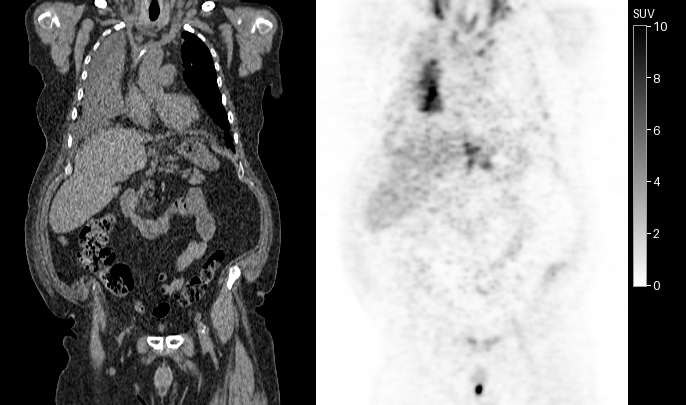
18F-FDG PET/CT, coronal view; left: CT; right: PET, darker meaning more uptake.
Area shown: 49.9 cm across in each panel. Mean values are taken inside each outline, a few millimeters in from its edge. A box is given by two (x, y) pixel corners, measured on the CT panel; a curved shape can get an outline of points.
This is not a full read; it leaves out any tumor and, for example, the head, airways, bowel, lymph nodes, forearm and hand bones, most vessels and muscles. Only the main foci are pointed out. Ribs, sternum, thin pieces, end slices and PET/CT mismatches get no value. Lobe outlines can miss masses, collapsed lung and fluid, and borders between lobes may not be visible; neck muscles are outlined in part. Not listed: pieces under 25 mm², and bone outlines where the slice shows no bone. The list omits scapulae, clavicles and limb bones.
The plane lies in the middle of the trunk.
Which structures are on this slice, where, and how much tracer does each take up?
Anatomy and uptake:
- Liver: (49, 127)-(170, 233); mean SUV 2.6
- Upper lobe of the left lung: (181, 32)-(228, 130) and (225, 133)-(231, 147); mean SUV 0.7, well below the liver
- Pancreas: (183, 169)-(203, 183) and (136, 180)-(152, 201) and (146, 202)-(150, 207); mean SUV 1.6, below the liver
- Stomach with its contents: (175, 137)-(218, 171); mean SUV 1.7, below the liver
- Heart muscle: outline (168, 92) (185, 92) (194, 97) (199, 113) (192, 125) (178, 130) (162, 123) (159, 117) (160, 114) (171, 124) (182, 124) (190, 117) (192, 111) (187, 100) (181, 96) (169, 96) (167, 95); mean SUV 1.1, below the liver
- Left atrium: (157, 105)-(163, 111)
- Right atrium: (126, 86)-(153, 125); mean SUV 1.8, below the liver
- Left ventricle: (157, 94)-(191, 123); mean SUV 1.4, below the liver
- Aorta: (138, 49)-(163, 100); mean SUV 1.8, below the liver
- Left iliac or femoral artery: outline (197, 317) (199, 317) (199, 320) (203, 322) (207, 328) (207, 333) (212, 341) (212, 348) (209, 348) (204, 332) (200, 329) (200, 326) (197, 325)
- Right iliac or femoral artery: (118, 334)-(121, 340)
- Left iliac or femoral vein: (197, 326)-(206, 346)
- Portal or splenic vein: (121, 174)-(128, 179) and (180, 172)-(187, 179)
- Pulmonary artery: (157, 64)-(174, 83); mean SUV 2.0, below the liver
- Left iliopsoas muscle: (211, 279)-(232, 340); mean SUV 0.8
- Right iliopsoas muscle: (99, 315)-(103, 325)
- Left pelvic bone: (166, 336)-(182, 350) and (227, 266)-(239, 288); mean SUV 2.3
- Right pelvic bone: (147, 336)-(162, 350); mean SUV 2.8
- Right ribs: (115, 22)-(123, 29) and (103, 30)-(109, 35) and (94, 43)-(98, 50) and (85, 56)-(89, 63) and (82, 71)-(85, 80) and (77, 88)-(81, 98) and (72, 109)-(76, 119) and (68, 135)-(70, 147) and (65, 165)-(69, 171)
- Left ribs: (183, 24)-(193, 33) and (197, 34)-(203, 40) and (210, 49)-(215, 55) and (214, 64)-(217, 70) and (218, 77)-(220, 87) and (222, 94)-(225, 104) and (228, 112)-(231, 123) and (233, 135)-(236, 143) and (238, 163)-(243, 177)
A focus of increased uptake lies in the region below the hip bones, near the midline, at (158, 382)-(166, 395); peak above the display maximum of SUV 10. Increased uptake in the chest, right of the midline, next to the right atrium covers (97, 58)-(126, 115) (peak above the display maximum of SUV 10). Focal uptake in the lower neck, right of the midline, at (114, 0)-(132, 20): SUV up to 9.1 here. There is a focus of increased uptake in the lower neck, left of the midline (SUV up to 7.5 here), at (172, 0)-(194, 25). Focal uptake in the chest, near the midline, next to the aorta, at (160, 49)-(168, 55): SUV up to 5.7 here. A focus of increased uptake lies in the lower neck or upper chest, near the midline, at (142, 15)-(160, 33); SUV up to 5.4 here.
There is also increased uptake at (146, 142)-(163, 168) and (163, 157)-(174, 168) (highest among them: SUV up to 7.5 here).